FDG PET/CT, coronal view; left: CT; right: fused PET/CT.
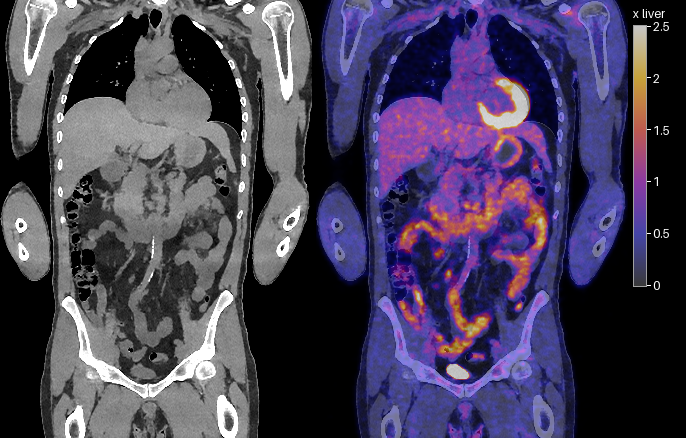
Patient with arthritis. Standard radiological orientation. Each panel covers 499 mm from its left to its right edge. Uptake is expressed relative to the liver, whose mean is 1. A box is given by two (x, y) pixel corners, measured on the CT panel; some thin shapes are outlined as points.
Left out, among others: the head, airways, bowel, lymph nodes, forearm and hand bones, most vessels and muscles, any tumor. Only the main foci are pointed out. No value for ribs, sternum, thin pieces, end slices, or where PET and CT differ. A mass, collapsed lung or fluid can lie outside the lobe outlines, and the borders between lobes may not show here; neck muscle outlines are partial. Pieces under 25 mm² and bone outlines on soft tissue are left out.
The plane lies in the middle of the trunk.
Structures:
Urinary bladder: (130, 363)-(155, 378); peak above 2.5 times the liver's mean, the top of the scale
Liver: (62, 96)-(184, 197) and (201, 124)-(207, 129); mean uptake on this slice 1.0 times the whole liver's mean
Left lower lobe: (210, 108)-(240, 133); mean uptake 0.2 times the liver's
Right lower lobe: outline (84, 91) (98, 91) (99, 93) (109, 93) (113, 95) (85, 95) (77, 99) (65, 110) (66, 98) (83, 93)
Right middle lobe: (67, 66)-(132, 99); mean uptake 0.2 times the liver's
Left upper lobe: (172, 14)-(239, 110); mean uptake 0.2 times the liver's
Right upper lobe: (77, 14)-(146, 72); mean uptake 0.2 times the liver's
Pancreas: (114, 166)-(145, 213) and (169, 171)-(185, 192); mean uptake 0.9 times the liver's
Spleen: (206, 123)-(235, 170); mean uptake 1.0 times the liver's
Stomach: (174, 133)-(206, 167); mean uptake 0.9 times the liver's
Myocardium: outline (183, 83) (196, 83) (201, 86) (206, 91) (211, 105) (209, 117) (191, 127) (177, 127) (169, 124) (161, 113) (161, 105) (163, 104) (170, 117) (177, 121) (189, 123) (190, 121) (198, 120) (204, 115) (206, 105) (202, 94) (198, 89) (185, 87) (182, 85); above 2.5 times the liver's mean, the top of the scale
Left atrium: (166, 84)-(178, 98)
Right atrium: (124, 79)-(159, 120); mean uptake 0.7 times the liver's
Left ventricle: (163, 86)-(205, 122); mean uptake 1.6 times the liver's
Right ventricle: (149, 111)-(164, 122)
Aorta: (152, 209)-(162, 263) and (149, 39)-(173, 60); mean uptake 0.7 times the liver's
Left external iliac artery: (173, 339)-(182, 344)
Right iliac artery: outline (151, 262) (154, 263) (151, 277) (146, 286) (138, 292) (136, 289) (141, 283) (146, 269) and (112, 334)-(115, 346); mean uptake 0.9 times the liver's
Left external iliac or femoral vein: (175, 344)-(182, 358)
Right external iliac or femoral vein: (112, 347)-(118, 361)
Portal and splenic vein: (129, 143)-(139, 155)
Pulmonary artery: (155, 55)-(176, 72); mean uptake 0.8 times the liver's
Left gluteus medius: (221, 308)-(242, 363); mean uptake 0.3 times the liver's
Right gluteus medius: (51, 322)-(67, 379); mean uptake 0.4 times the liver's
Left gluteus minimus: (216, 314)-(225, 351) and (226, 360)-(231, 367); mean uptake 0.3 times the liver's
Right gluteus minimus: (65, 313)-(76, 361); mean uptake 0.3 times the liver's
Left iliopsoas: (182, 305)-(213, 353) and (205, 387)-(217, 408) and (218, 377)-(223, 383); mean uptake 0.4 times the liver's
Right iliopsoas: (82, 315)-(112, 361) and (79, 385)-(93, 412); mean uptake 0.4 times the liver's
Left ilium, acetabulum and pubic bone: outline (225, 289) (231, 293) (232, 299) (221, 309) (216, 320) (213, 335) (213, 354) (210, 357) (201, 358) (195, 364) (191, 377) (173, 379) (153, 397) (149, 396) (147, 385) (159, 382) (167, 377) (182, 359) (201, 347) (213, 310); mean uptake 0.7 times the liver's
Right ilium, acetabulum and pubic bone: outline (67, 295) (70, 295) (76, 304) (76, 309) (85, 329) (90, 354) (95, 359) (101, 359) (112, 367) (117, 368) (133, 382) (146, 385) (145, 397) (140, 396) (139, 393) (125, 384) (105, 381) (94, 367) (79, 357) (77, 325) (75, 319) (62, 304) (63, 298); mean uptake 0.7 times the liver's
Left clavicle: (226, 0)-(238, 3)
Left femur: (217, 393)-(237, 437) and (196, 359)-(215, 379); mean uptake 0.3 times the liver's
Right femur: (65, 404)-(84, 437) and (86, 367)-(96, 379); mean uptake 0.3 times the liver's
Left humerus: (262, 0)-(293, 100); mean uptake 0.4 times the liver's
Right humerus: (23, 0)-(56, 75); mean uptake 0.4 times the liver's
Left scapula: (243, 3)-(254, 13)
Right scapula: (65, 0)-(76, 7)
Vertebra: (154, 0)-(165, 2)
Right ribs: (110, 18)-(121, 28) and (89, 36)-(95, 43) and (75, 56)-(81, 63) and (66, 74)-(72, 82) and (61, 95)-(65, 103) and (57, 114)-(62, 122) and (57, 131)-(61, 143) and (58, 159)-(61, 169) and (58, 188)-(61, 195) and (61, 216)-(64, 222)
Left ribs: (193, 21)-(204, 29) and (216, 41)-(221, 48) and (228, 60)-(234, 68) and (235, 79)-(240, 87) and (240, 98)-(245, 105) and (242, 113)-(246, 120) and (241, 129)-(246, 142) and (242, 155)-(245, 165) and (239, 181)-(243, 192) and (237, 211)-(241, 218)
There is a focus of increased uptake at the level of the lower neck or upper chest, 15 cm left of the midline, next to the left scapula (peak uptake 1.5 times the liver's mean), at (250, 11)-(254, 14).
There is increased uptake outside the named organs at (146, 324)-(162, 336), (221, 218)-(227, 229), (161, 318)-(168, 324), (99, 292)-(105, 303), (221, 237)-(226, 244) and (128, 347)-(137, 351) (brightest of these: peak above 2.5 times the liver's mean, the top of the scale).